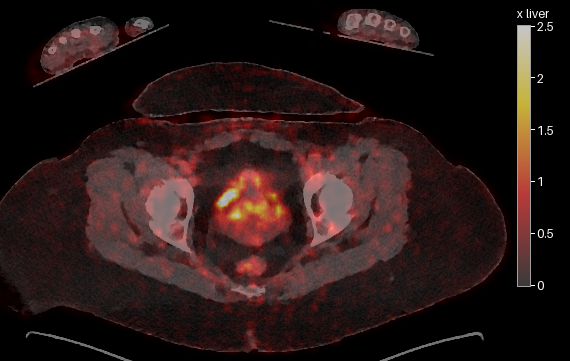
PET/CT with FDG, axial slice; PET fused with CT.
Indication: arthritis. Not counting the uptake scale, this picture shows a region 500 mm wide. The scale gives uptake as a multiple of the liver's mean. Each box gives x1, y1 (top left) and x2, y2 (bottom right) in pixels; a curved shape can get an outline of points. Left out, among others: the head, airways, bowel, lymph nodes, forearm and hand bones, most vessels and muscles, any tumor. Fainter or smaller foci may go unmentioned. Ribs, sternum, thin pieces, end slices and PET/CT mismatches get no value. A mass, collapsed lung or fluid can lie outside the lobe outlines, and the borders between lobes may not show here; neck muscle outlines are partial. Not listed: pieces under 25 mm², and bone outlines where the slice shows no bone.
Pelvic level.
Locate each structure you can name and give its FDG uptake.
[{"structure": "urinary bladder", "location": "x1=221 y1=197 x2=228 y2=203"}, {"structure": "left external iliac or femoral artery", "location": "x1=311 y1=153 x2=322 y2=163"}, {"structure": "right external iliac or femoral artery", "location": "x1=171 y1=156 x2=180 y2=164"}, {"structure": "left external iliac or femoral vein", "location": "x1=300 y1=161 x2=313 y2=175"}, {"structure": "right external iliac or femoral vein", "location": "x1=178 y1=162 x2=191 y2=175"}, {"structure": "left gluteus maximus", "location": "outline 401,215 404,218 404,238 396,251 364,268 324,281 297,297 281,294 284,279 304,264 356,247 387,229", "uptake": "mean uptake 0.2 times the liver's"}, {"structure": "right gluteus maximus", "location": "outline 92,221 144,255 182,262 211,273 219,282 223,298 208,297 106,257 92,243", "uptake": "mean uptake 0.2 times the liver's"}, {"structure": "left gluteus medius", "location": "x1=360 y1=164 x2=405 y2=238", "uptake": "mean uptake 0.2 times the liver's"}, {"structure": "right gluteus medius", "location": "x1=87 y1=175 x2=133 y2=240", "uptake": "mean uptake 0.2 times the liver's"}, {"structure": "left gluteus minimus", "location": "x1=354 y1=167 x2=373 y2=229", "uptake": "mean uptake 0.3 times the liver's"}, {"structure": "right gluteus minimus", "location": "outline 127,196 133,198 150,230 150,235 141,232 127,214 124,208 124,199"}, {"structure": "left iliopsoas", "location": "x1=314 y1=145 x2=359 y2=174", "uptake": "mean uptake 0.2 times the liver's"}, {"structure": "right iliopsoas", "location": "x1=137 y1=155 x2=177 y2=178", "uptake": "mean uptake 0.2 times the liver's"}, {"structure": "left hip bone around the acetabulum", "location": "x1=302 y1=174 x2=350 y2=246", "uptake": "mean uptake 0.4 times the liver's"}, {"structure": "right hip bone around the acetabulum", "location": "x1=149 y1=180 x2=194 y2=254", "uptake": "mean uptake 0.3 times the liver's"}, {"structure": "coccyx or lowest sacrum", "location": "x1=236 y1=286 x2=261 y2=296"}, {"structure": "left femur", "location": "x1=319 y1=180 x2=354 y2=217", "uptake": "mean uptake 0.1 times the liver's"}, {"structure": "right femur", "location": "x1=144 y1=186 x2=180 y2=222", "uptake": "mean uptake 0.2 times the liver's"}]
Further areas of uptake in the abdomen or pelvis: x1=233 y1=212 x2=239 y2=217; peak over 2.5 x liver, where the scale ends.